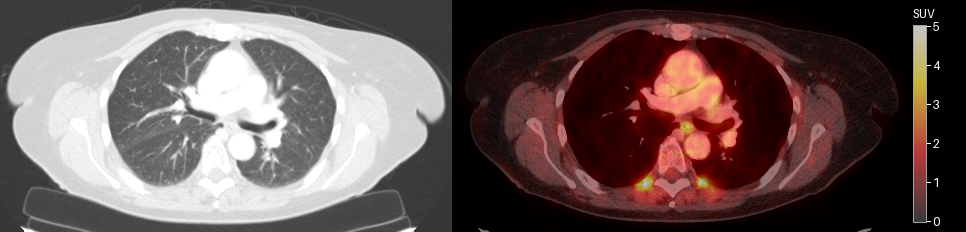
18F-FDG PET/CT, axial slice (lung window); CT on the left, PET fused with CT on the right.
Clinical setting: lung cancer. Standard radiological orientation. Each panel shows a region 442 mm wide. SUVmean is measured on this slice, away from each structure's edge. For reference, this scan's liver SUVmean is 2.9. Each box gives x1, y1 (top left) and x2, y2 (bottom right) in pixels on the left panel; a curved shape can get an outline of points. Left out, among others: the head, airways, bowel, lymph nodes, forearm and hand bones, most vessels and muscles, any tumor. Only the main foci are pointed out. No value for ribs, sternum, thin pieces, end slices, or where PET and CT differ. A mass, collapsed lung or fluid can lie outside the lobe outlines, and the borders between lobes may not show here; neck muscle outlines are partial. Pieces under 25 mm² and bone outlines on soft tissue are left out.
Chest.
| Structure | Location | Uptake |
|---|---|---|
| lower lobe of the left lung | x1=237 y1=136 x2=313 y2=187 | mean SUV 0.9, well below the liver |
| lower lobe of the right lung | x1=120 y1=121 x2=222 y2=186 | mean SUV 0.7, well below the liver |
| upper lobe of the left lung | x1=241 y1=39 x2=336 y2=164 | mean SUV 0.6, well below the liver |
| upper lobe of the right lung | x1=107 y1=31 x2=228 y2=150 | mean SUV 0.6, well below the liver |
| aorta | x1=209 y1=50 x2=246 y2=87 and x1=229 y1=133 x2=254 y2=158 | mean SUV 2.3, below the liver |
| pulmonary artery | x1=201 y1=76 x2=265 y2=123 and x1=271 y1=134 x2=279 y2=144 | mean SUV 2.2, below the liver |
| left paraspinal muscles | x1=221 y1=188 x2=251 y2=206 | mean SUV 1.3 |
| right paraspinal muscles | x1=181 y1=188 x2=211 y2=204 | mean SUV 1.7 |
| left scapula | outline 360,124 367,126 367,132 357,141 349,161 323,187 325,182 350,156 355,131 | - |
| right scapula | outline 74,118 79,118 84,122 92,157 118,183 118,187 112,184 90,158 86,138 71,124 | - |
| sternum | x1=212 y1=24 x2=238 y2=39 | - |
| vertebra | x1=203 y1=139 x2=230 y2=174 and x1=198 y1=179 x2=233 y2=195 | mean SUV 1.8 |
| right ribs | x1=114 y1=61 x2=126 y2=80 and x1=100 y1=90 x2=108 y2=106 and x1=103 y1=125 x2=109 y2=146 and x1=121 y1=170 x2=148 y2=194 | - |
| left ribs | x1=321 y1=67 x2=334 y2=84 and x1=337 y1=98 x2=343 y2=112 and x1=332 y1=125 x2=339 y2=144 and x1=298 y1=162 x2=323 y2=190 | - |